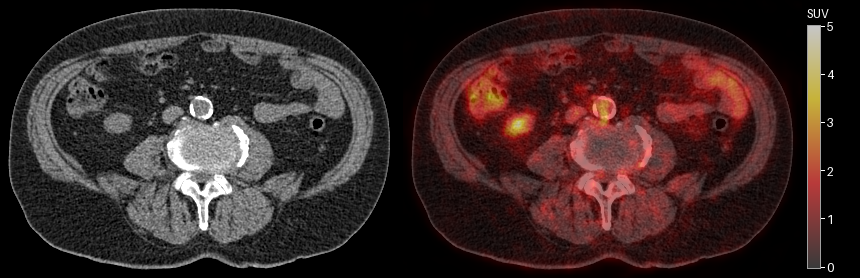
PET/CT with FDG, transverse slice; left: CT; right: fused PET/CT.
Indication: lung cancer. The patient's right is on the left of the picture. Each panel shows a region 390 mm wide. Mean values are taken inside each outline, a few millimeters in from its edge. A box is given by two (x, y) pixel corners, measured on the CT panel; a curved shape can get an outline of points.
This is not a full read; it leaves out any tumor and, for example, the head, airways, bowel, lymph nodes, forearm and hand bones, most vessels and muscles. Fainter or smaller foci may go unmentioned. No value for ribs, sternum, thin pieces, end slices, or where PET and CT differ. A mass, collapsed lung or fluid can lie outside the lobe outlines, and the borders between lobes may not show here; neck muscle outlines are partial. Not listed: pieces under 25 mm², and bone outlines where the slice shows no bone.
Abdominal level.
The right kidney is at (104, 112)-(131, 133), SUVmean 3.4. The aorta is at (189, 97)-(213, 118), SUVmean 2.5. Inferior vena cava, (163, 106)-(183, 122), SUVmean 1.9. The left deep back muscles are at (214, 189)-(270, 239), SUVmean 0.9. Right deep back muscles (131, 191)-(194, 241): SUVmean 0.8. Left psoas, (243, 129)-(270, 178), SUVmean 0.8. Right psoas (127, 135)-(163, 176): SUVmean 0.8. The vertebrae (parts of two levels) are at (167, 140)-(194, 170) and (174, 172)-(190, 188) and (215, 175)-(231, 193) and outline (186, 180) (196, 183) (200, 191) (206, 188) (207, 183) (216, 182) (223, 191) (206, 205) (208, 218) (205, 228) (200, 227) (197, 203) (190, 194) (181, 190), SUVmean 1.2.
Increased uptake in or close to the right kidney lies at (112, 121)-(117, 127); peak SUV 4.6 in this picture.